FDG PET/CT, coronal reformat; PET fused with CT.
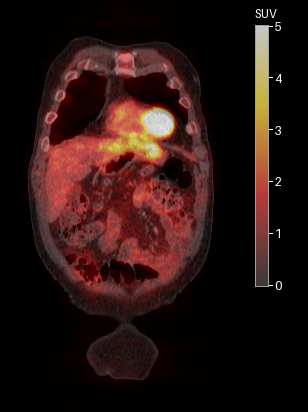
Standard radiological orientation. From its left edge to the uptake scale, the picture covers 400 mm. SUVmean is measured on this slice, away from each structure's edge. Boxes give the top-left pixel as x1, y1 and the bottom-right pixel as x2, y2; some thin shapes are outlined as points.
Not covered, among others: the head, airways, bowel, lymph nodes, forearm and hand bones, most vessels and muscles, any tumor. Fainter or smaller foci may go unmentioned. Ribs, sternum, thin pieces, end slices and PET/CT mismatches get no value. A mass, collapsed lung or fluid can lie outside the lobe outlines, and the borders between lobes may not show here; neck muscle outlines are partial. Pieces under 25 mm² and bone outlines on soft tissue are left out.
The plane lies in the front part of the trunk.
Gallbladder x1=67 y1=184 x2=80 y2=199: SUVmean about 1.4, below the liver. The liver is at outline 80,139 128,139 137,140 137,143 133,143 125,151 98,166 93,160 87,160 86,164 90,169 88,175 80,181 75,181 67,189 66,201 62,211 49,222 46,214 47,199 44,186 48,159 56,148 67,146 72,140, SUVmean about 1.8. Right middle lobe x1=50 y1=99 x2=104 y2=143: SUVmean about 0.3, well below the liver. Left upper lobe x1=124 y1=73 x2=186 y2=123: SUVmean about 0.3, well below the liver. Right upper lobe, x1=65 y1=73 x2=104 y2=100, SUVmean about 0.3, well below the liver. The stomach is at x1=103 y1=142 x2=166 y2=175, SUVmean about 2.1, above the liver. Myocardium x1=150 y1=112 x2=174 y2=139: peak over SUV 5, where the scale ends. Left ventricle at x1=161 y1=122 x2=167 y2=130. Right ventricle, x1=106 y1=101 x2=159 y2=139, SUVmean about 2.5, above the liver. Portal and splenic vein at x1=87 y1=161 x2=91 y2=164. Sternum: x1=116 y1=54 x2=134 y2=76. The right ribs are at x1=65 y1=73 x2=76 y2=80 and x1=56 y1=92 x2=64 y2=100 and x1=45 y1=112 x2=55 y2=123 and x1=42 y1=139 x2=48 y2=151. The left rib is at x1=178 y1=99 x2=189 y2=106.